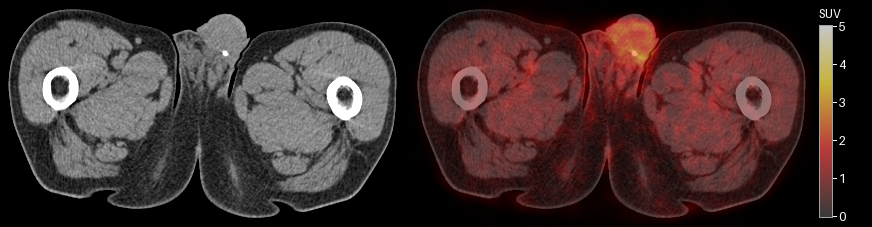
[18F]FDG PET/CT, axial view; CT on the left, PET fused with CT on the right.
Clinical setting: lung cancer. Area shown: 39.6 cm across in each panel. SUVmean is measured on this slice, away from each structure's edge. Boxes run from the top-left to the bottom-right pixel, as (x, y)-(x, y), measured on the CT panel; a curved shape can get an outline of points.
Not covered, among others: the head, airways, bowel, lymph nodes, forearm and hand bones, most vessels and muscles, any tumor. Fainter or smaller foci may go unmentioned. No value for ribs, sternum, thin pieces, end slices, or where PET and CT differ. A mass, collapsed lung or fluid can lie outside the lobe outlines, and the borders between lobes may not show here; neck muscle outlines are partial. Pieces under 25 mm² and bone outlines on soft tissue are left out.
Upper thighs.
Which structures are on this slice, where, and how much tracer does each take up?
| Structure | Location | Uptake |
|---|---|---|
| left gluteus maximus | (294, 147)-(342, 187) | SUVmean 0.7 |
| right gluteus maximus | (53, 131)-(113, 175) | SUVmean 0.6 |
| left femur | (327, 76)-(362, 119) | SUVmean 0.6 |
| right femur | (42, 66)-(78, 109) | SUVmean 0.7 |